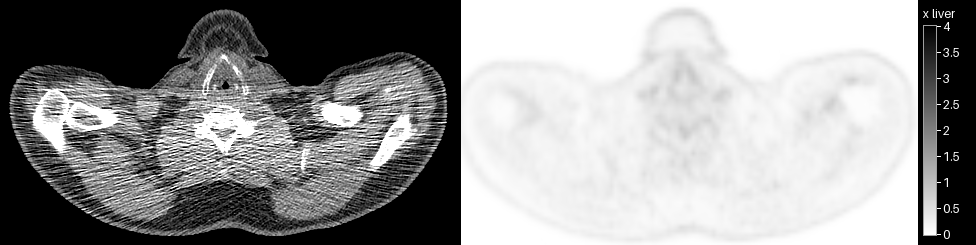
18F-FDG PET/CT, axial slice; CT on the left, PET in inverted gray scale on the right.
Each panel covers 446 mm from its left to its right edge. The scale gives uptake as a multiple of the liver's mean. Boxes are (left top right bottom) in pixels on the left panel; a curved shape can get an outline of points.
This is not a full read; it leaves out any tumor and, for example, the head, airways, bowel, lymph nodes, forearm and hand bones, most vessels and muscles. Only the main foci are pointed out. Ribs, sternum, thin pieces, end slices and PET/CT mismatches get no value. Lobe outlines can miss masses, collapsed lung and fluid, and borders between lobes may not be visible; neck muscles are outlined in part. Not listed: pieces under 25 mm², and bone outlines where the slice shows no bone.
Level of the lower cervical spine.
Anatomy and uptake:
- Left deep back muscles (part): (233 141 264 178); mean uptake 0.3 times the liver's
- Right deep back muscles (part): (185 142 215 175); mean uptake 0.3 times the liver's
- Left clavicle: (319 102 372 126); mean uptake 0.3 times the liver's
- Right clavicle: (66 102 119 130); mean uptake 0.3 times the liver's
- Left scapula: (369 87 411 170); mean uptake 0.2 times the liver's
- Right scapula: (33 90 69 154); mean uptake 0.2 times the liver's
- Cervical vertebra: (196 110 255 152); mean uptake 0.5 times the liver's